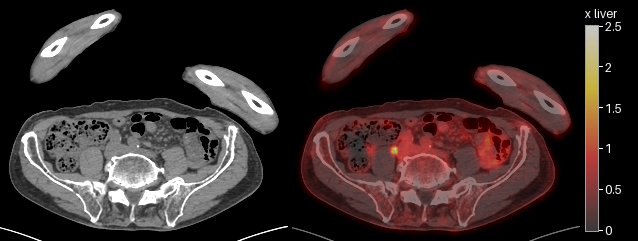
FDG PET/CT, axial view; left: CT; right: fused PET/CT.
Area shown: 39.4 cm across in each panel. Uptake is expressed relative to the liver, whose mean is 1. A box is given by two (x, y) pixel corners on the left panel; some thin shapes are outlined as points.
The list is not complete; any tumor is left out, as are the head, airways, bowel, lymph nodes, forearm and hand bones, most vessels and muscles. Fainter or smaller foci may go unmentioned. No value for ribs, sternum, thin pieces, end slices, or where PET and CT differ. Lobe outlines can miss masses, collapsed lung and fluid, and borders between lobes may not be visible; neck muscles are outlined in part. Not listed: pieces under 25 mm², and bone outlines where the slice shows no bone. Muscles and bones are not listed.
Pelvis.
[{"structure": "left common iliac artery", "location": "(127, 137)-(140, 147)"}, {"structure": "right common iliac artery", "location": "(110, 134)-(121, 143)"}, {"structure": "left iliac vein", "location": "(118, 144)-(152, 156)", "uptake": "about 0.8 x liver"}, {"structure": "right common iliac vein", "location": "(104, 143)-(117, 158)", "uptake": "about 0.9 x liver"}]